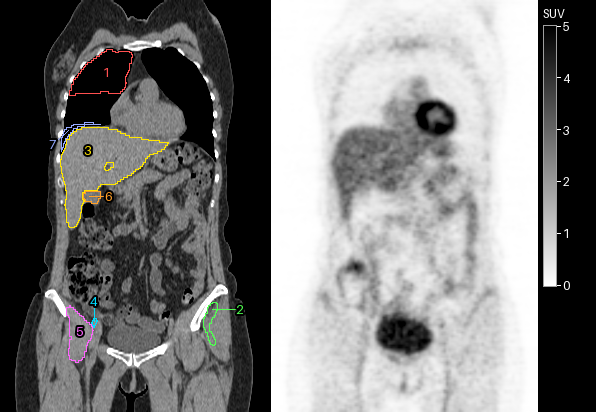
FDG PET/CT, coronal reformat; left: CT; right: PET, darker meaning more uptake.
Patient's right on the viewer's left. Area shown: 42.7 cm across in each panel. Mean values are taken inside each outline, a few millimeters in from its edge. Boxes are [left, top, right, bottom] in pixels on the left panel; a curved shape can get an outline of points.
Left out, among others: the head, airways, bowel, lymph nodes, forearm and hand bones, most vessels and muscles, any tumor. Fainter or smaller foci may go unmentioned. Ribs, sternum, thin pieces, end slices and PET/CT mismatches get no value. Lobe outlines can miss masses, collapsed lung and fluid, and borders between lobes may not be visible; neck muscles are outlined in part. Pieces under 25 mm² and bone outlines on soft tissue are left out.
The plane lies in the middle of the trunk.
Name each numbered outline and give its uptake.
1: upper lobe of the right lung, mean SUV 0.4
2: left gluteus minimus, mean SUV 0.9
3: liver, mean SUV 2.8
4: right external iliac artery
5: right iliopsoas muscle, mean SUV 0.9
6: gallbladder, mean SUV 1.2
7: lower lobe of the right lung
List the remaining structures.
Bladder: [107, 324, 159, 353]; peak above the display maximum of SUV 5
Lower lobe of the left lung: [180, 118, 214, 158]; mean SUV 0.5
Middle lobe of the right lung: [64, 92, 118, 128]; mean SUV 0.4
Upper lobe of the left lung: [142, 49, 212, 124]; mean SUV 0.5
Pancreas: [123, 169, 161, 205]; mean SUV 1.9
Stomach with its contents: [151, 148, 178, 171] and [118, 187, 123, 192]; mean SUV 1.9
Heart muscle: [146, 101, 185, 138]; above the display maximum of SUV 5
Right atrium: [109, 90, 131, 126]; mean SUV 1.9
Left ventricle: [155, 107, 179, 134]; mean SUV 4.0
Right ventricle: [127, 88, 157, 136]; mean SUV 2.5
Left external iliac artery: [169, 316, 173, 325]
Left external iliac or femoral vein: [167, 324, 172, 334]
Right external iliac or femoral vein: [93, 320, 101, 347]
Portal or splenic vein: [107, 163, 112, 166]
Pulmonary artery: [140, 77, 157, 93]; mean SUV 1.9
Left gluteus medius: [210, 300, 228, 342]; mean SUV 0.9
Right gluteus medius: [40, 316, 45, 330]
Right gluteus minimus: [50, 303, 58, 325]
Left iliopsoas muscle: outline 207,292 209,293 206,301 198,307 188,324 187,347 191,352 200,352 202,356 198,366 190,372 186,370 179,355 179,345 173,330 174,318; mean SUV 1.0
Left iliac bone: outline 216,285 223,285 226,288 226,293 219,293 212,298 199,320 197,329 191,330 193,316 199,307 207,301 209,294 212,293; mean SUV 1.5
Left pubis: outline 163,343 169,344 162,353 157,353 143,360 138,366 133,364 133,354 134,356 135,354 147,352; mean SUV 1.8
Right iliac bone: outline 48,288 53,288 56,292 56,295 65,309 65,315 60,312 59,307 50,297 46,297 45,292; mean SUV 1.7
Right pubis: [106, 348, 131, 366]; mean SUV 1.9
Sternum: [124, 41, 154, 50]
Right ribs: [98, 49, 103, 53] and [80, 62, 84, 68] and [69, 77, 73, 81] and [64, 94, 67, 100] and [61, 110, 64, 117] and [59, 131, 62, 138] and [57, 155, 58, 162] and [57, 178, 62, 186]
Left ribs: [179, 49, 183, 55] and [193, 62, 199, 68] and [203, 75, 207, 81] and [210, 94, 213, 100] and [213, 110, 216, 117] and [212, 129, 215, 136] and [214, 150, 217, 158] and [215, 174, 218, 183]